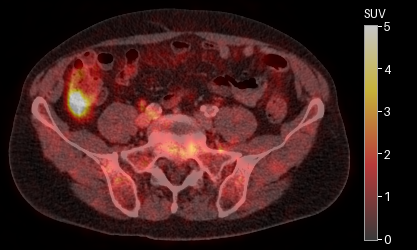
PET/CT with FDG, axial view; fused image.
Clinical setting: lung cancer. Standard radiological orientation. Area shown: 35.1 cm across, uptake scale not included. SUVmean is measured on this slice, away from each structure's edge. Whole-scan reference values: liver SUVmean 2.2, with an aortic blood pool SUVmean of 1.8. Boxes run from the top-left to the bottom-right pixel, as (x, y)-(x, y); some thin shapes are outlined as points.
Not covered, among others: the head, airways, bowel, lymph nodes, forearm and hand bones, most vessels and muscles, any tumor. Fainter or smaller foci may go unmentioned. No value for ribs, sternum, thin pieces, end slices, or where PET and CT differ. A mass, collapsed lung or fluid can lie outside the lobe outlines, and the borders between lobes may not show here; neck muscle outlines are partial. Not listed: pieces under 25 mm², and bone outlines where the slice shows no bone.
Pelvis.
Left iliac artery at (201, 105)-(217, 117). The right iliac artery is at (146, 104)-(160, 117). Left iliac vein at (195, 113)-(213, 129). Right iliac vein: (137, 113)-(150, 127). Left deep back muscles (181, 191)-(213, 218): SUVmean 0.6. The right deep back muscles are at (141, 188)-(168, 218), SUVmean 0.7. The left gluteus maximus is at (246, 181)-(290, 210), SUVmean 0.6. Right gluteus maximus (67, 184)-(111, 212): SUVmean 0.7. Left gluteus medius, outline (312, 122) (317, 125) (316, 137) (300, 163) (273, 183) (252, 186) (258, 165) (282, 150) (295, 134), SUVmean 0.9. Right gluteus medius, outline (37, 122) (96, 165) (102, 171) (105, 186) (100, 190) (92, 189) (49, 160) (41, 149) (35, 130), SUVmean 0.9. Left iliopsoas, (215, 107)-(303, 150), SUVmean 0.8. Right psoas, (100, 104)-(136, 140), SUVmean 0.9. Right iliacus outline (57, 118) (72, 130) (93, 133) (110, 145) (111, 149) (98, 150) (74, 140) (58, 126): SUVmean 0.7. Left ilium outline (314, 98) (322, 101) (322, 117) (301, 127) (282, 146) (261, 157) (251, 168) (242, 203) (230, 214) (218, 217) (220, 185) (234, 172) (238, 159) (262, 153) (282, 142) (300, 123): SUVmean 1.2. Right ilium, outline (37, 96) (46, 102) (51, 117) (70, 139) (95, 153) (116, 153) (120, 169) (136, 185) (139, 201) (136, 217) (124, 214) (115, 206) (99, 163) (35, 117) (32, 104), SUVmean 1.4. The sacrum is at outline (154, 130) (177, 134) (200, 131) (205, 136) (207, 147) (234, 151) (239, 157) (223, 165) (216, 181) (203, 170) (197, 179) (197, 187) (187, 184) (177, 193) (174, 204) (174, 196) (168, 187) (152, 183) (154, 176) (148, 170) (135, 172) (120, 155) (123, 150) (145, 145), SUVmean 1.7. Vertebra at (164, 114)-(186, 120).
Further areas of uptake in the abdomen or pelvis: (69, 92)-(85, 114); peak above SUV 5, the top of the scale.